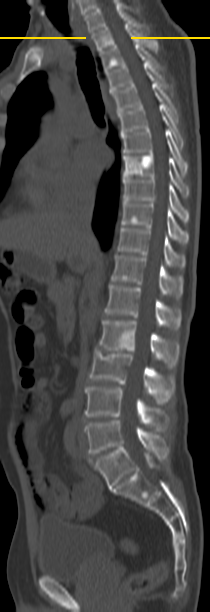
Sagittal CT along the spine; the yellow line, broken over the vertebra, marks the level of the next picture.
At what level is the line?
The slice is at T2.
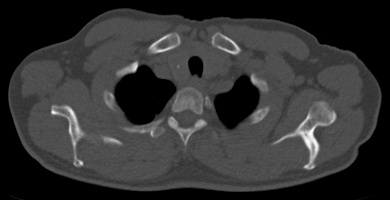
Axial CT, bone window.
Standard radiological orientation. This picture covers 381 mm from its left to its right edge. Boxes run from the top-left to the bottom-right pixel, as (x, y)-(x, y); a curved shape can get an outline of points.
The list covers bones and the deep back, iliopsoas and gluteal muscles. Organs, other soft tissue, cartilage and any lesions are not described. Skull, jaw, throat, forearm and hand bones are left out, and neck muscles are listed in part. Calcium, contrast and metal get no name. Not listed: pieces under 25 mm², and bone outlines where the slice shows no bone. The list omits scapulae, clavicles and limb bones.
| Structure | Location |
|---|---|
| T2 vertebra | (172, 88)-(203, 114) and outline (201, 120) (206, 121) (206, 125) (193, 131) (186, 140) (185, 145) (178, 132) (169, 125) (177, 124) (179, 128) (186, 129) (192, 128) |
| part of T3 | (150, 128)-(163, 136) and (167, 117)-(177, 123) |
| left 1st rib | (251, 75)-(267, 92) |
| left 2nd rib | (251, 107)-(268, 123) and (205, 98)-(210, 106) |
| right 1st rib | (117, 63)-(137, 77) |
| right 2nd rib | (104, 92)-(117, 111) |
| right 3rd rib | (125, 119)-(162, 132) |
| left deep back muscles | (191, 132)-(216, 154) |
| right deep back muscles | (154, 130)-(179, 154) |